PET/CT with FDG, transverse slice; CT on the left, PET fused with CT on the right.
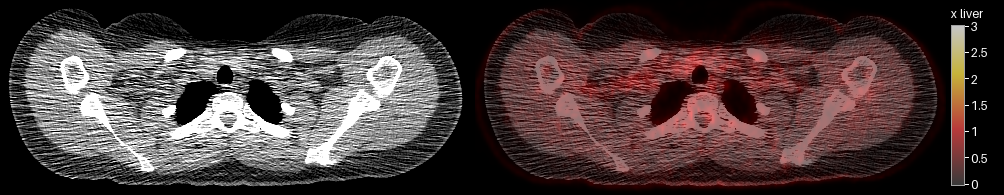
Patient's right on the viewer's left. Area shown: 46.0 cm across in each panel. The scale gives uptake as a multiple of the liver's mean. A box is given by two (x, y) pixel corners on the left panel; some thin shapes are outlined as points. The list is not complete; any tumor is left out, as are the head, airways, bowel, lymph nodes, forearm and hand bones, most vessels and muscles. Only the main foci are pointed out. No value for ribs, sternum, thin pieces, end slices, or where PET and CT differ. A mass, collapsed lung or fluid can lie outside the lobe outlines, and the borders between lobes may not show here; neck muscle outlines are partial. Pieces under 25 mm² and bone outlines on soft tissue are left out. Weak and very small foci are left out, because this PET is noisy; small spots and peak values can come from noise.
The slice passes through the thoracic inlet.
Anatomy and uptake:
Left upper lobe: (247, 84)-(276, 117)
Right upper lobe: (178, 84)-(214, 117)
Left thyroid lobe: (226, 59)-(240, 70)
Right thyroid lobe: (212, 59)-(225, 65)
Left deep back muscles: (233, 132)-(261, 158); mean uptake 0.4 times the liver's
Right deep back muscles: (196, 130)-(224, 157); mean uptake 0.4 times the liver's
Left clavicle: (272, 49)-(292, 61)
Right clavicle: (164, 49)-(185, 61)
Left humerus: (365, 56)-(401, 99); mean uptake 0.4 times the liver's
Right humerus: (60, 56)-(88, 97); mean uptake 0.4 times the liver's
Left scapula: outline (363, 88) (379, 99) (378, 108) (362, 113) (339, 138) (332, 151) (334, 162) (308, 162) (308, 149) (323, 143) (335, 131) (347, 100); mean uptake 0.4 times the liver's
Right scapula: outline (92, 93) (100, 97) (113, 131) (149, 161) (150, 170) (142, 169) (98, 120) (81, 113) (83, 98); mean uptake 0.4 times the liver's
Vertebrae (parts of two levels): (213, 92)-(241, 110) and (198, 110)-(258, 135); mean uptake 0.6 times the liver's
Right ribs: (163, 105)-(173, 116) and outline (209, 107) (211, 108) (210, 115) (201, 121) (194, 131) (180, 138) (171, 137) (170, 133) (190, 123)
Left ribs: (282, 103)-(294, 113) and outline (245, 105) (266, 123) (291, 132) (284, 136) (267, 132) (254, 119) (246, 116) (243, 110)